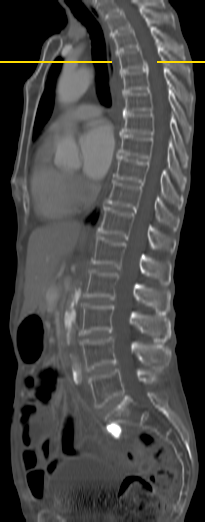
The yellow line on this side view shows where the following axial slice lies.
The line crosses the T5 vertebral body.
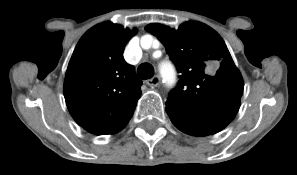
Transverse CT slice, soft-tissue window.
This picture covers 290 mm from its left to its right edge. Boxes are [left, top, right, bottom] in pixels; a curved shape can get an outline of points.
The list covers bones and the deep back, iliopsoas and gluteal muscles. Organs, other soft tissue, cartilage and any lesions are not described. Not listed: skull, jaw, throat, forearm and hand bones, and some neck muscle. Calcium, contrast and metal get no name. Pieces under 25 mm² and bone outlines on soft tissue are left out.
[{"structure": "T5 vertebra", "location": "[135, 92, 164, 121] and [135, 130, 165, 157]"}, {"structure": "left 2nd rib", "location": "[226, 42, 238, 65]"}, {"structure": "left 3rd rib", "location": "[245, 84, 248, 97]"}, {"structure": "left 4th rib", "location": "[239, 104, 245, 118]"}, {"structure": "left 5th rib", "location": "[211, 129, 230, 143]"}, {"structure": "right 2nd rib", "location": "[61, 47, 73, 72]"}, {"structure": "right 3rd rib", "location": "[60, 95, 65, 109]"}, {"structure": "right 4th rib", "location": "[69, 122, 81, 137]"}, {"structure": "right 5th rib", "location": "[94, 135, 110, 143]"}, {"structure": "sternum", "location": "[125, 11, 177, 24]"}, {"structure": "left scapula", "location": "outline 263,98 273,98 274,103 262,107 258,125 251,131 241,134 228,148 229,154 227,156 209,158 221,152 240,133 255,126"}, {"structure": "right scapula", "location": "outline 27,99 40,99 46,123 61,132 80,150 92,153 94,157 85,158 73,155 74,149 70,143 61,134 52,132 46,126 40,108 28,106"}, {"structure": "left deep back muscles", "location": "[155, 139, 181, 155]"}, {"structure": "right deep back muscles", "location": "[120, 139, 145, 157]"}]